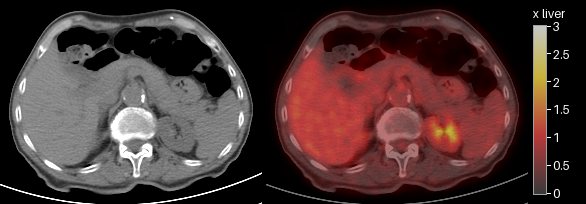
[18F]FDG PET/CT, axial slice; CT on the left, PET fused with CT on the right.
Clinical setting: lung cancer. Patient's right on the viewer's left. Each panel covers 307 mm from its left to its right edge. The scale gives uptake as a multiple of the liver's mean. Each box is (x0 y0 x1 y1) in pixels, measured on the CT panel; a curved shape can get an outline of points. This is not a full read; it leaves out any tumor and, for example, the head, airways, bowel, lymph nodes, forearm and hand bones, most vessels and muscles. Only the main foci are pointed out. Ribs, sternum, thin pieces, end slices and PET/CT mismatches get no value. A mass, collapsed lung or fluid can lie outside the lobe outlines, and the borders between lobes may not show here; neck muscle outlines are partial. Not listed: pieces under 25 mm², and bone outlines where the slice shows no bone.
Abdomen.
Structures:
Left adrenal gland: (151 98 162 110)
Right adrenal gland: (99 106 107 120)
Gallbladder: (66 66 75 73)
Left kidney: (160 116 193 151); mean uptake 1.3 times the liver's
Liver: (22 45 117 164); here 1.0 times the whole liver's mean
Pancreas: outline 123,59 143,60 152,65 162,74 181,105 200,105 202,111 195,117 190,117 164,109 134,67 126,68 117,78 105,79 105,69; mean uptake 0.7 times the liver's
Spleen: (194 91 238 158); mean uptake 0.7 times the liver's
Stomach: (171 77 200 103); mean uptake 0.7 times the liver's
Aorta: (121 84 144 104); mean uptake 0.7 times the liver's
Inferior vena cava: (95 88 117 108); mean uptake 0.8 times the liver's
Left deep back muscles: (141 156 187 178); mean uptake 0.3 times the liver's
Right deep back muscles: (85 161 130 182); mean uptake 0.4 times the liver's
Vertebrae (parts of two levels): outline 128,107 142,109 150,115 147,116 136,112 128,113 117,123 115,128 113,128 112,124 116,116 and (116 133 145 141) and (119 144 125 155) and (143 144 151 155) and outline 143,150 148,153 148,156 144,156 140,160 138,167 139,174 134,176 132,162 129,158 122,155 125,152 136,155
Right ribs: (38 46 43 57) and (19 79 25 93) and (16 107 20 121) and (24 135 34 150) and (45 161 60 170) and (81 165 98 172)
Left ribs: (212 43 219 51) and (229 66 235 76) and (237 87 242 98) and (239 113 242 126) and (219 145 230 156) and (184 161 200 165)
On PET there is increased uptake at (180 128 186 135), in or next to the left kidney (peak uptake 2.2 times the liver's mean).